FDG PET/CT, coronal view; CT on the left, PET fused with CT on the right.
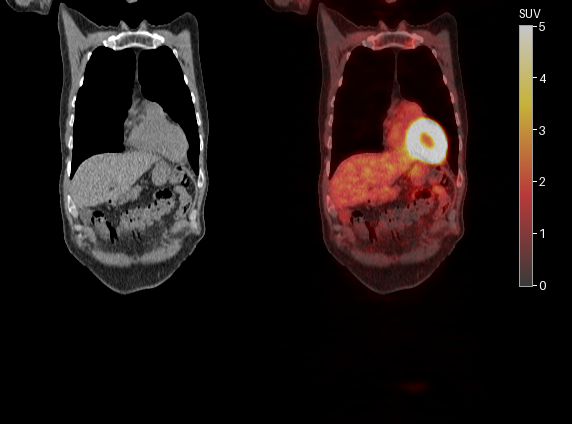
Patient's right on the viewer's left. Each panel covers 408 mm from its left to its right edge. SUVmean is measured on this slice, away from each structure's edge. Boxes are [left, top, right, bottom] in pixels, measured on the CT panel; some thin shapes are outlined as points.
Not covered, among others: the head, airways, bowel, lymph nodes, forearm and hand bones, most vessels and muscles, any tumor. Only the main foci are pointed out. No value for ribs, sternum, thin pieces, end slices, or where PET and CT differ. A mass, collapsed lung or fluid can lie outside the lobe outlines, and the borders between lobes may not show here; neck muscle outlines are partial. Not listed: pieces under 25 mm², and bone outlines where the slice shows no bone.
The plane lies in the front part of the trunk.
Outlined structures:
Liver: [71, 152, 159, 207]; SUVmean about 2.1
Left lower lobe: [192, 163, 198, 173]
Right lower lobe: [71, 161, 78, 173]
Right middle lobe: [72, 105, 125, 162]; SUVmean about 0.2
Left upper lobe: [138, 47, 198, 164]; SUVmean about 0.2
Right upper lobe: [75, 47, 134, 108]; SUVmean about 0.2
Pancreas: [131, 191, 139, 200]
Stomach: [152, 161, 170, 185] and [108, 186, 139, 205]; SUVmean about 1.9
Myocardium: outline 167,122 180,126 188,137 189,147 183,157 166,157 160,153 156,145 155,133 157,128; over SUV 5, where the scale ends
Right atrium: [121, 109, 131, 130]
Left ventricle: [161, 128, 184, 155]; over SUV 5, where the scale ends
Right ventricle: [128, 101, 168, 153]; SUVmean about 3.1
Sternum: [113, 30, 153, 48]
Right ribs: [108, 38, 112, 46] and [87, 53, 90, 59] and [79, 77, 83, 85] and [72, 98, 75, 106] and [69, 114, 73, 125] and [68, 135, 71, 147] and [67, 161, 69, 175] and [67, 195, 73, 211]
Left ribs: [153, 34, 162, 46] and [173, 49, 176, 57] and [184, 75, 186, 83] and [192, 94, 194, 102] and [196, 113, 198, 125] and [199, 135, 202, 149] and [198, 169, 203, 185]